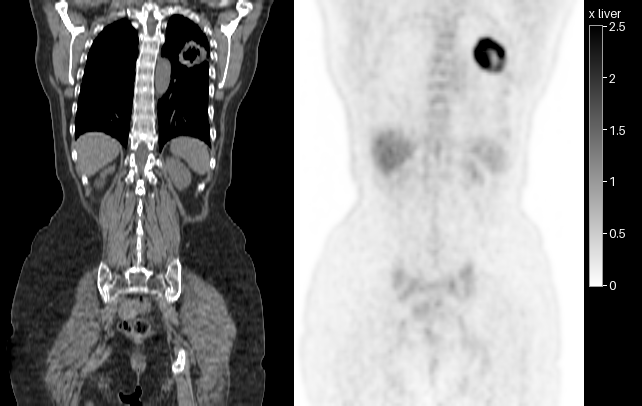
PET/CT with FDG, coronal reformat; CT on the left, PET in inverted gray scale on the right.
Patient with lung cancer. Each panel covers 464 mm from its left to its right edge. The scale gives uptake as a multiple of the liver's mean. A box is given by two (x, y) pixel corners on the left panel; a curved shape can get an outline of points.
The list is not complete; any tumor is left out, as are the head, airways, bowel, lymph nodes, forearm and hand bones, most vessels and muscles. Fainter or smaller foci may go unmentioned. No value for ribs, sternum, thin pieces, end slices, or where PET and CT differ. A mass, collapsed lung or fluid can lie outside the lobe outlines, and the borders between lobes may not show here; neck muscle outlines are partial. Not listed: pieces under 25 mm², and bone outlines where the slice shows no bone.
The plane lies in the back part of the trunk.
Anatomy and uptake:
Left kidney: (167, 159)-(190, 186); mean uptake 0.7 times the liver's
Right kidney: (100, 169)-(113, 177)
Liver: (77, 134)-(119, 174); here 1.1 times the whole liver's mean
Left lower lobe: (157, 50)-(209, 149); mean uptake 0.3 times the liver's
Right lower lobe: (75, 59)-(135, 146); mean uptake 0.3 times the liver's
Left upper lobe: (163, 16)-(207, 58); mean uptake 0.3 times the liver's
Right upper lobe: (84, 19)-(137, 71); mean uptake 0.3 times the liver's
Spleen: (171, 137)-(208, 174); mean uptake 0.7 times the liver's
Aorta: (155, 59)-(170, 96); mean uptake 0.7 times the liver's
Left deep back muscles: (144, 184)-(178, 271) and (155, 0)-(167, 5); mean uptake 0.3 times the liver's
Right deep back muscles: (100, 187)-(136, 274) and (124, 0)-(141, 8); mean uptake 0.3 times the liver's
Left gluteus maximus: (182, 275)-(233, 405); mean uptake 0.2 times the liver's
Right gluteus maximus: (48, 269)-(101, 405); mean uptake 0.3 times the liver's
Left ilium: (166, 259)-(180, 302); mean uptake 0.7 times the liver's
Left ischium: (172, 350)-(184, 374)
Right ilium: (97, 262)-(110, 299); mean uptake 0.8 times the liver's
Sacrum: (106, 265)-(167, 302); mean uptake 0.7 times the liver's
Left scapula: outline (239, 0) (241, 0) (242, 3) (249, 3) (250, 8) (249, 11) (246, 12) (246, 15) (242, 15) (241, 18) (238, 19) (235, 30) (230, 34) (230, 46) (225, 80) (223, 81) (222, 86) (219, 86) (220, 81) (223, 80) (228, 55) (227, 37) (226, 34) (223, 33) (221, 28) (222, 25) (228, 25) (229, 22) (233, 22) (234, 19) (238, 18) (237, 3) (239, 2); mean uptake 0.4 times the liver's
Right scapula: outline (56, 3) (66, 3) (66, 15) (68, 16) (71, 24) (74, 25) (75, 28) (83, 28) (81, 33) (78, 33) (77, 36) (74, 37) (73, 43) (71, 44) (72, 83) (70, 83) (69, 80) (70, 44) (72, 37) (70, 31) (67, 30) (66, 25) (62, 21) (61, 16) (57, 11); mean uptake 0.4 times the liver's
Vertebrae (parts of 17 levels): (142, 3)-(158, 11) and (154, 6)-(170, 18) and (127, 9)-(147, 21) and (141, 22)-(147, 36) and (154, 22)-(160, 40) and (140, 37)-(159, 52) and (137, 50)-(156, 65) and (136, 66)-(154, 77) and (135, 78)-(153, 90) and (133, 91)-(153, 105) and (133, 106)-(154, 118) and (132, 119)-(154, 133) and (131, 134)-(154, 149) and (130, 153)-(134, 165) and (146, 153)-(154, 174) and (125, 169)-(132, 183) and (149, 172)-(156, 183) and (135, 178)-(145, 193) and (138, 200)-(141, 214) and (137, 219)-(142, 233) and (137, 237)-(140, 249) and (137, 253)-(140, 261); mean uptake 0.7 times the liver's
Right ribs: (133, 22)-(138, 27) and (94, 25)-(102, 33) and (139, 34)-(142, 40) and (85, 41)-(91, 49) and (81, 56)-(85, 61) and (77, 69)-(82, 77) and (75, 87)-(79, 96) and (72, 103)-(76, 115) and (70, 125)-(74, 133) and (72, 150)-(76, 161) and (125, 159)-(128, 165) and (82, 175)-(86, 183)
Left ribs: outline (172, 6) (179, 6) (180, 9) (189, 9) (190, 12) (193, 12) (194, 16) (197, 16) (198, 21) (194, 21) (193, 18) (188, 18) (187, 15) (182, 15) (181, 11) (171, 11) and (162, 22)-(166, 27) and (204, 25)-(210, 33) and (161, 34)-(164, 43) and (210, 41)-(216, 46) and (211, 53)-(216, 61) and (209, 69)-(214, 77) and (209, 84)-(213, 96) and (209, 106)-(213, 118) and (210, 128)-(215, 140) and (210, 159)-(214, 168) and (156, 159)-(161, 168) and (199, 184)-(203, 190)
Focal uptake in the left lung field, in or next to the left upper lobe, at (179, 37)-(210, 71): peak over 2.5 x liver, where the scale ends.